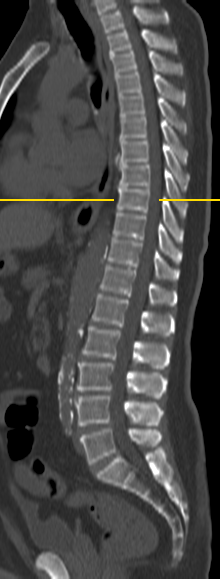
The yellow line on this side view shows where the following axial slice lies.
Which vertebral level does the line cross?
Level: T9.
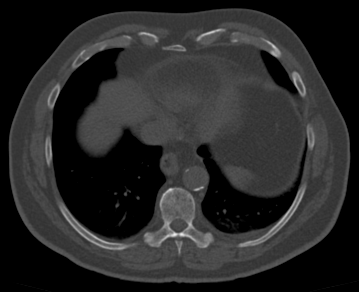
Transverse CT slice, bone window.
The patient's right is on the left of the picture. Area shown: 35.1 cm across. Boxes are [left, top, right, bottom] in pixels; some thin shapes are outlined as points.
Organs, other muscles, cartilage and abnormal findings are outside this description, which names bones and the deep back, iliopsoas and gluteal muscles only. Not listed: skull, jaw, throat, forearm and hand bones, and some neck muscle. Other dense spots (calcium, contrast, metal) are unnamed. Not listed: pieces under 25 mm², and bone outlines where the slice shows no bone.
On this slice:
- Part of T8: [176, 240, 182, 251]
- T9 vertebra: [149, 188, 207, 247]
- Left 6th rib: [274, 49, 281, 57]
- Left 7th rib: [293, 72, 305, 96]
- Left 8th rib: [306, 125, 313, 150]
- Left 9th rib: outline 303,186 304,191 295,210 272,236 255,245 237,247 240,243 259,239 272,229 290,210 297,192 and [206, 233, 214, 243]
- Right 6th rib: [72, 49, 90, 68]
- Right 7th rib: [48, 85, 59, 108]
- Right 8th rib: [46, 137, 51, 165]
- Right 9th rib: outline 60,203 80,226 99,239 109,243 136,244 125,248 105,248 88,241 69,224 and [144, 233, 150, 242]
- Left deep back muscles: [183, 242, 225, 264]
- Right deep back muscles: [129, 242, 175, 264]